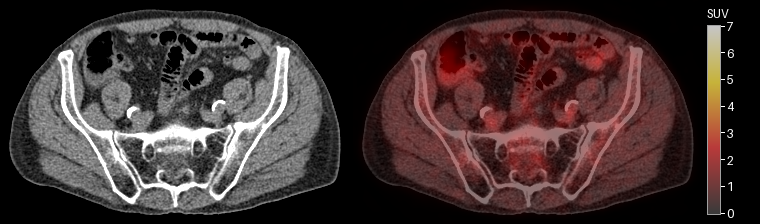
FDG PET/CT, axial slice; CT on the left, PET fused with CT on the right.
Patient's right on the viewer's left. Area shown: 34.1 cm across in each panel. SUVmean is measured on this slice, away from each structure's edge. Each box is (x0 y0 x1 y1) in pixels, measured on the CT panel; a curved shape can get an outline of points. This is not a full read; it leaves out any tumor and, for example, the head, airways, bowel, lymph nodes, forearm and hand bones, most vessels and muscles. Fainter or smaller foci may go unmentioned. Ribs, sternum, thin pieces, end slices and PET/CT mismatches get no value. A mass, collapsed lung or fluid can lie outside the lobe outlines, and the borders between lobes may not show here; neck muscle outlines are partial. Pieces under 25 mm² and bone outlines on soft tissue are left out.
The slice passes through the pelvis.
Left iliac artery at (213 100 224 111). The right iliac artery is at (127 107 137 117). Left iliac vein at (204 110 222 123). The right iliac vein is at (133 113 143 125). The left paraspinal muscles are at (182 190 209 208), mean SUV 0.8. Right paraspinal muscles (142 189 169 208): mean SUV 0.7. Left gluteus maximus, outline 299,152 306,153 306,165 297,177 247,199 231,200 231,193 248,178, mean SUV 0.7. Right gluteus maximus, outline 41,152 52,153 89,172 109,190 109,199 102,199 87,189 48,174 39,163, mean SUV 0.7. The left gluteus medius is at outline 304,75 311,76 317,89 315,128 294,148 260,168 248,171 245,166 251,153 299,108, mean SUV 0.8. The right gluteus medius is at outline 38,86 44,87 47,103 58,122 77,136 97,158 97,168 90,168 48,148 34,137 30,128 30,101, mean SUV 0.9. Left gluteus minimus outline 292,58 303,70 297,105 291,114 272,126 287,102 288,61: mean SUV 0.8. The right gluteus minimus is at outline 54,70 57,70 60,81 61,106 73,129 59,119 51,103 48,80, mean SUV 0.8. The left iliopsoas muscle is at (224 55 277 120), mean SUV 0.9. Right iliopsoas muscle (74 78 129 128): mean SUV 0.9. Left iliac bone, outline 278,47 289,50 286,102 250,150 234,185 220,199 215,199 210,189 216,186 225,153 235,134 235,124 257,120 272,99, mean SUV 1.1. Right iliac bone outline 65,50 72,52 70,69 78,111 91,126 112,132 118,156 130,173 127,175 130,194 137,193 132,203 113,191 93,146 73,125 62,106 62,67 58,56: mean SUV 1.0. The sacrum is at (115 124 232 203), mean SUV 0.9.